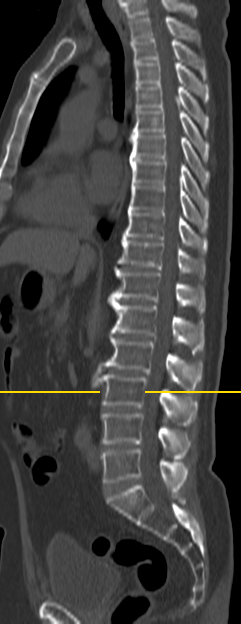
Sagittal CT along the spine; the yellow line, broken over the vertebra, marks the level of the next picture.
The line runs through the body of L3.
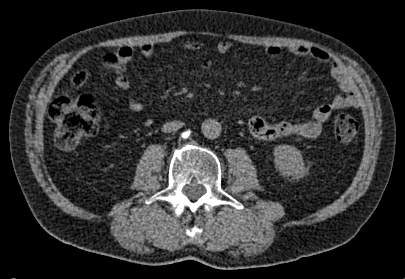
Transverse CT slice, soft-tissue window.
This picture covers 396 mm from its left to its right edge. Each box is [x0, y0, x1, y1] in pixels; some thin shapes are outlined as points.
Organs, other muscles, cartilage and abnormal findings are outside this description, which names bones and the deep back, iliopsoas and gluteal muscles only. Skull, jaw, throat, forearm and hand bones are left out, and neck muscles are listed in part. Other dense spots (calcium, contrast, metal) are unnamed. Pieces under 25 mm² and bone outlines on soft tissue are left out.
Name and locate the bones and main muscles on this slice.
Anatomy:
- Part of L2: [188, 228, 197, 235] and [177, 205, 182, 213]
- L3 vertebra: [147, 145, 242, 211]
- Left deep back muscles: [202, 207, 270, 252]
- Right deep back muscles: [115, 205, 188, 247]
- Left psoas: [226, 150, 256, 192]
- Right psoas: [134, 146, 162, 190]